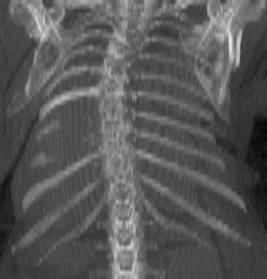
CT, coronal projection of the back half of the rib cage (maximum intensity).
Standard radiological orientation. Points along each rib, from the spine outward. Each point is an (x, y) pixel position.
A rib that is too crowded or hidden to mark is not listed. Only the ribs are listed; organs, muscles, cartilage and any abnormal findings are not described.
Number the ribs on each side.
Right 1st rib: (107, 4)
Left 1st rib: (166, 5) (184, 14)
Right 2nd rib: (84, 17)
Right 3rd rib: (83, 26)
Left 3rd rib: (162, 24) (181, 28)
Right 4th rib: (101, 32) (79, 40)
Left 4th rib: (156, 41) (175, 45)
Right 5th rib: (94, 49) (70, 56)
Left 5th rib: (149, 57) (168, 59) (187, 66)
Right 6th rib: (87, 68) (64, 76)
Left 6th rib: (143, 76) (163, 78) (183, 84)
Right 7th rib: (82, 93) (61, 98) (41, 115)
Left 7th rib: (141, 92) (161, 98) (182, 105)
Right 8th rib: (83, 116) (62, 122) (42, 132)
Left 8th rib: (142, 115) (162, 120) (183, 126)
Right 9th rib: (85, 139) (66, 151) (46, 157)
Left 9th rib: (143, 133) (165, 143) (187, 150)
Right 10th rib: (87, 158) (69, 171) (50, 183)
Left 10th rib: (146, 155) (168, 164) (190, 174)
Right 11th rib: (92, 185) (73, 200) (53, 216)
Left 11th rib: (149, 181) (172, 197) (195, 210)
Right 12th rib: (95, 212) (75, 231) (55, 248)
Left 12th rib: (153, 209) (175, 227) (196, 238)